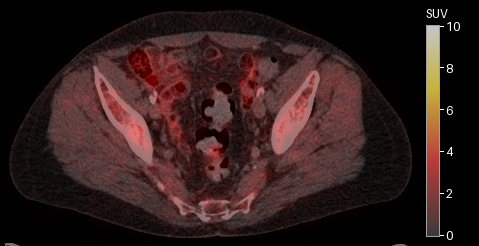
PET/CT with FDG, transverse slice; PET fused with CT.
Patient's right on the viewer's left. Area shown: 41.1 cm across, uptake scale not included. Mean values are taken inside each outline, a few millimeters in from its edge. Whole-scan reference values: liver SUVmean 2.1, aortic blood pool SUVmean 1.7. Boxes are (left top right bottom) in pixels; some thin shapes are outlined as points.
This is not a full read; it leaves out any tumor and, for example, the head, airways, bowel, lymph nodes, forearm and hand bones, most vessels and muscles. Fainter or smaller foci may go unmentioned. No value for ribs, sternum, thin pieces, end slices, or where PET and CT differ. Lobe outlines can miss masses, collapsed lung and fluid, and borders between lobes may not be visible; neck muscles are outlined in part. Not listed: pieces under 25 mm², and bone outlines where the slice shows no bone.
The slice passes through the pelvis.
Left external iliac artery at (256 88 263 99). Right external iliac artery at (149 94 155 102). Left external iliac vein at (253 98 265 117). Right iliac vein at (149 103 160 117). The left gluteus maximus is at outline 353,140 359,143 362,158 362,164 354,173 300,194 262,218 253,213 256,200 290,169 326,149, mean SUV 0.8. The right gluteus maximus is at outline 58,145 94,152 135,175 171,203 174,218 160,218 140,205 75,178 59,161 55,150, mean SUV 0.7. Left gluteus medius, outline 338,69 349,72 356,80 359,97 356,137 287,161 329,111, mean SUV 1.2. Right gluteus medius, (50 80 112 151) and (119 155 129 162), mean SUV 1.0. The left gluteus minimus is at outline 326,69 334,69 336,74 325,111 314,128 301,136 315,108 321,75, mean SUV 1.2. Right gluteus minimus outline 83,72 91,78 98,107 123,135 126,147 113,141 84,110 78,82: mean SUV 1.2. The left iliopsoas muscle is at (266 54 314 108), mean SUV 1.0. Right iliopsoas muscle, (98 60 148 113), mean SUV 1.0. The left iliac bone is at (272 71 319 153), mean SUV 2.2. The right iliac bone is at outline 95,68 115,93 143,118 151,142 149,164 133,151 123,132 107,116 96,88, mean SUV 2.4. Sacrum, (172 194 254 221), mean SUV 1.3.